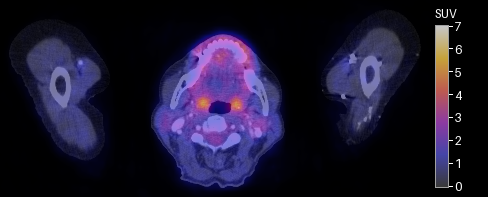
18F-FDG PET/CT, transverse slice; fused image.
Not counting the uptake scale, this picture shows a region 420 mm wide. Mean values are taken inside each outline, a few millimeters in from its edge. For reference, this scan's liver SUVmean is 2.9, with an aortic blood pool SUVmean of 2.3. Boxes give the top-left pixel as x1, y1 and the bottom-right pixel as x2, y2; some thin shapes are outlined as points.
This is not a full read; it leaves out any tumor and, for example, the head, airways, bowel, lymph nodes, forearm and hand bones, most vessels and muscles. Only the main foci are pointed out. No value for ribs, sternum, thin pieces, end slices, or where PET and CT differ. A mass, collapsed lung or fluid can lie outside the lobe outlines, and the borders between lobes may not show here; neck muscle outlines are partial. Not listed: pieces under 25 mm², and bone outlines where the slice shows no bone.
Level of the upper cervical spine.
Anatomy and uptake:
- Left humerus: x1=360 y1=55 x2=380 y2=96; SUVmean 0.8
- Right humerus: x1=50 y1=66 x2=70 y2=107; SUVmean 0.6
- Cervical vertebrae (parts of two levels): x1=208 y1=116 x2=225 y2=130 and x1=203 y1=122 x2=207 y2=130 and x1=192 y1=133 x2=202 y2=141 and x1=222 y1=135 x2=239 y2=149
A focus of increased uptake lies at the level of the upper neck, right of the midline, in front of the spine, at x1=198 y1=98 x2=207 y2=107; peak SUV 5.2 in this picture.